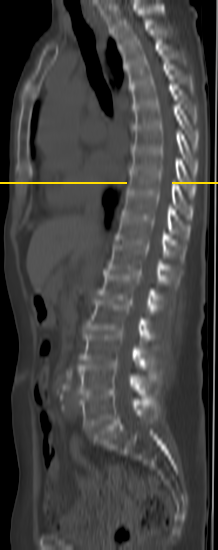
The yellow line on this side view shows where the following axial slice lies.
Level: T9.
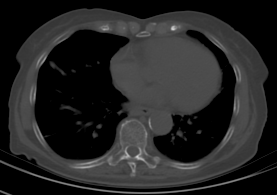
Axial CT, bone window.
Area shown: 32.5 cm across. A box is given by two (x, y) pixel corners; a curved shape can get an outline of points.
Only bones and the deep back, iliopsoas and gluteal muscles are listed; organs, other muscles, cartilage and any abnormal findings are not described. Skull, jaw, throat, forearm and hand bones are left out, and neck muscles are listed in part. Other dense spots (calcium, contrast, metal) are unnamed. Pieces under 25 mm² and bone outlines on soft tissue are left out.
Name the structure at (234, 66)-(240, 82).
Left rib 6.
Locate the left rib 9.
At (155, 156)-(198, 169).
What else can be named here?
Right rib 8: (33, 123)-(45, 147)
Part of T8: (128, 162)-(135, 175)
Left rib 5: (209, 37)-(226, 52)
Left rib 8: (218, 126)-(233, 150)
Sternum: (137, 30)-(149, 36)
Right paraspinal muscles: (99, 163)-(128, 174)
Left rib 7: (233, 97)-(238, 115)
Right rib 5: (53, 33)-(69, 43)
Left paraspinal muscles: (137, 164)-(170, 176)
Right rib 9: outline (117, 144) (117, 149) (99, 165) (83, 168) (71, 166) (78, 163) (95, 161) (109, 153)
T9: (109, 121)-(156, 167)
Right rib 6: (36, 53)-(46, 68)
Right rib 7: (30, 85)-(35, 104)